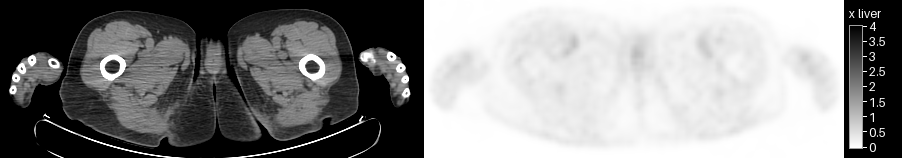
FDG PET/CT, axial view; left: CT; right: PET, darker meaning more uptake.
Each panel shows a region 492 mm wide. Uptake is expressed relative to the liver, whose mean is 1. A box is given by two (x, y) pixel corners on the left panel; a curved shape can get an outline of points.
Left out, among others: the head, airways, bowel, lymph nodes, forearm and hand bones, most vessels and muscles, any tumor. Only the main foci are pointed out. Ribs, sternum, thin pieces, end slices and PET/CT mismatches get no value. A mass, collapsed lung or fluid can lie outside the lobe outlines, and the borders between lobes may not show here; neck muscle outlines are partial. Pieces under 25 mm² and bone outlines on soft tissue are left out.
Upper thighs.
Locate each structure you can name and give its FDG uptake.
Left gluteus maximus, (279, 89)-(325, 124), mean uptake 0.3 times the liver's. Right gluteus maximus, (108, 90)-(163, 130), mean uptake 0.3 times the liver's. The left femur is at (299, 54)-(325, 80), mean uptake 0.2 times the liver's. Right femur (100, 54)-(125, 80): mean uptake 0.2 times the liver's.